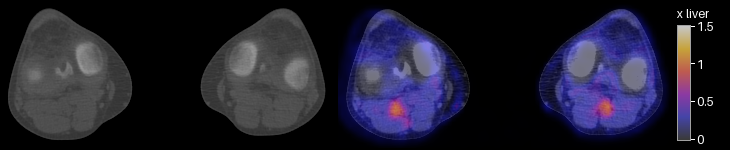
FDG PET/CT, axial slice (bone window); left: CT; right: fused PET/CT.
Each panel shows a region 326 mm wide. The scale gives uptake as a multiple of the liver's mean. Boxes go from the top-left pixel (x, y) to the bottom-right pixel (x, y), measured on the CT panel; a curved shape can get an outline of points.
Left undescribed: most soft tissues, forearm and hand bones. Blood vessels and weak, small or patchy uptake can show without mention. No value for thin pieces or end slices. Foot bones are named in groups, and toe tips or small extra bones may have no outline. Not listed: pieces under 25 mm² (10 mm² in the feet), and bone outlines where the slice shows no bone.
At or near the knees.
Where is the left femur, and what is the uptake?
At (228, 39) to (260, 80) and (280, 54) to (308, 90); mean uptake 0.1 times the liver's.
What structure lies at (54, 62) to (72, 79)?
Right tibia.
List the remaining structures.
Right femur: (72, 39) to (103, 79) and (25, 59) to (46, 89); mean uptake 0.2 times the liver's